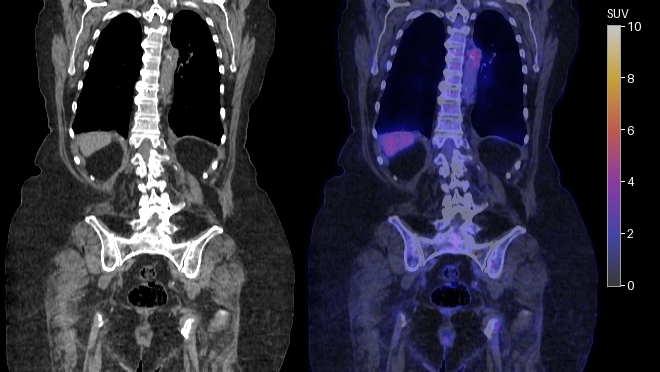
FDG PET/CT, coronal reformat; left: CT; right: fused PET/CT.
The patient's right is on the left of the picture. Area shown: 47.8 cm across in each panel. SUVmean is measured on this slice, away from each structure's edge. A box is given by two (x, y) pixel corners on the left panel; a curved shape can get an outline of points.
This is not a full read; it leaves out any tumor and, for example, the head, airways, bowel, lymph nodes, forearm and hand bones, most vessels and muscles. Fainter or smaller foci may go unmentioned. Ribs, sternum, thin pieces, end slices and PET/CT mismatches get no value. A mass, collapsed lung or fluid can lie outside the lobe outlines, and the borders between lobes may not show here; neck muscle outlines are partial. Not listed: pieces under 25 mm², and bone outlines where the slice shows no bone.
The plane lies in the back part of the trunk.
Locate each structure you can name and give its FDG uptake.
Liver (77, 132)-(110, 155): SUVmean 3.1. Left lower lobe (168, 32)-(222, 143): SUVmean 0.7. Right lower lobe, (73, 37)-(141, 136), SUVmean 0.6. Left upper lobe, (171, 11)-(210, 36), SUVmean 0.5. Right upper lobe, (100, 14)-(141, 38), SUVmean 0.5. Aorta at (159, 56)-(174, 96). Left deep back muscles at (169, 175)-(180, 196) and (159, 0)-(170, 8). Right deep back muscles, (120, 179)-(138, 208) and (136, 0)-(151, 10), SUVmean 0.6. The left gluteus maximus is at (214, 265)-(241, 306), SUVmean 0.7. Right gluteus maximus (49, 249)-(83, 366): SUVmean 0.7. The left gluteus medius is at (201, 235)-(235, 285), SUVmean 0.6. Right gluteus medius (71, 221)-(98, 271): SUVmean 0.6. The left ilium is at outline (214, 225) (219, 226) (222, 231) (215, 234) (202, 247) (197, 273) (190, 278) (181, 271) (189, 247) (193, 240) (199, 239), SUVmean 1.8. Left ischium (180, 318)-(192, 338): SUVmean 1.1. The right ilium is at outline (87, 216) (93, 216) (98, 224) (112, 235) (111, 239) (117, 254) (118, 264) (109, 271) (106, 271) (101, 264) (101, 240) (92, 226) (85, 222), SUVmean 1.9. Right ischium at (98, 316)-(102, 325). Sacrum (113, 233)-(189, 269): SUVmean 1.5. Left scapula: outline (204, 0) (224, 0) (222, 6) (225, 12) (227, 19) (227, 27) (230, 32) (233, 44) (233, 64) (234, 65) (233, 71) (231, 71) (230, 67) (232, 62) (232, 42) (227, 29) (225, 14) (217, 4) (206, 3). Right scapula at outline (84, 0) (90, 0) (95, 4) (102, 4) (103, 2) (105, 4) (103, 6) (93, 6) (83, 16) (81, 31) (76, 39) (73, 51) (73, 73) (71, 74) (68, 68) (77, 33) (81, 27) (82, 16) (86, 10). Vertebrae (parts of 16 levels), (154, 0)-(156, 3) and (170, 0)-(175, 8) and (147, 4)-(164, 13) and (143, 12)-(152, 22) and (159, 14)-(165, 24) and (158, 26)-(163, 29) and (143, 30)-(162, 45) and (142, 46)-(160, 59) and (142, 60)-(159, 73) and (138, 72)-(157, 87) and (135, 86)-(156, 101) and (135, 102)-(157, 117) and (132, 118)-(158, 132) and (132, 135)-(158, 146) and (148, 151)-(167, 176) and (131, 154)-(145, 176) and (156, 163)-(163, 174) and (135, 167)-(139, 174) and (140, 175)-(162, 192) and (162, 181)-(165, 187) and (138, 184)-(141, 190) and (143, 190)-(164, 208) and outline (165, 193) (171, 205) (184, 204) (183, 206) (173, 211) (170, 215) (162, 215) (161, 217) (154, 210) (148, 217) (143, 217) (143, 212) (139, 210) (142, 208) (139, 204) (140, 197) (143, 197) (143, 204) (146, 209) (154, 205) (163, 207) and (131, 211)-(147, 229) and (141, 216)-(175, 236), SUVmean 1.9. The right ribs are at (128, 11)-(140, 17) and (103, 12)-(116, 20) and (144, 26)-(147, 32) and (93, 30)-(98, 39) and (87, 46)-(92, 55) and (84, 61)-(87, 71) and (77, 81)-(81, 90) and (72, 102)-(75, 113) and (70, 128)-(72, 138) and (129, 139)-(131, 145) and (74, 156)-(78, 164) and (90, 175)-(92, 180). The left ribs are at (184, 2)-(195, 8) and (167, 14)-(171, 18) and (206, 18)-(212, 25) and (213, 35)-(217, 43) and (217, 49)-(221, 57) and (219, 67)-(223, 73) and (220, 86)-(222, 94) and (220, 109)-(224, 118) and (221, 135)-(224, 143) and (159, 140)-(164, 148) and (212, 161)-(216, 169) and (203, 174)-(206, 178).